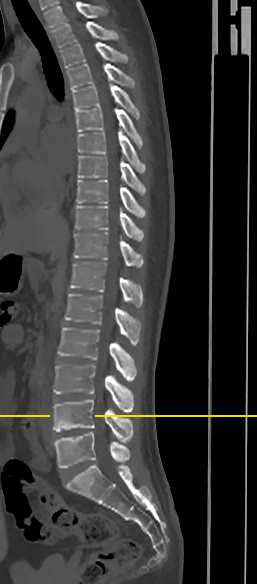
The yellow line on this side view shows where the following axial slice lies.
The slice is at L4.
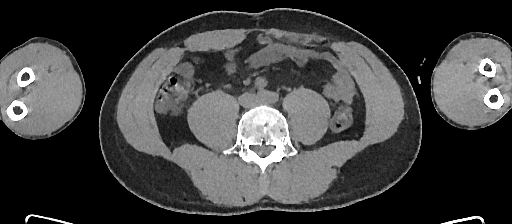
Axial CT, soft-tissue window.
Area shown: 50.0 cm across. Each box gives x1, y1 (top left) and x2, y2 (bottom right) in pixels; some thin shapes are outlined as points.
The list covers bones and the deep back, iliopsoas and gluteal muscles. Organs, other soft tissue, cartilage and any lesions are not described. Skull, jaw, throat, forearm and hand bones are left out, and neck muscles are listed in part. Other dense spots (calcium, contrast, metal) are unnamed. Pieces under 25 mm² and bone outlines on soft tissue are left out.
Anatomy:
L4 vertebra: x1=229 y1=107 x2=295 y2=175
Left deep back muscles: x1=271 y1=155 x2=331 y2=199
Right deep back muscles: x1=194 y1=158 x2=259 y2=204
Left psoas: x1=284 y1=91 x2=327 y2=142
Right psoas: x1=189 y1=92 x2=237 y2=145